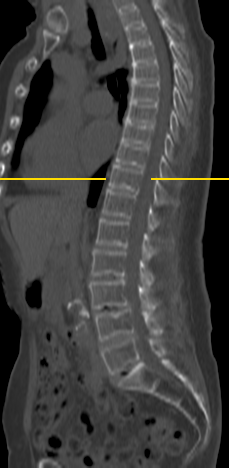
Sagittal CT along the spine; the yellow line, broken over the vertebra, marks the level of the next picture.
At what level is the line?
The slice is at T11.
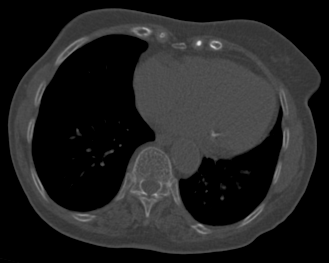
Axial CT, bone window.
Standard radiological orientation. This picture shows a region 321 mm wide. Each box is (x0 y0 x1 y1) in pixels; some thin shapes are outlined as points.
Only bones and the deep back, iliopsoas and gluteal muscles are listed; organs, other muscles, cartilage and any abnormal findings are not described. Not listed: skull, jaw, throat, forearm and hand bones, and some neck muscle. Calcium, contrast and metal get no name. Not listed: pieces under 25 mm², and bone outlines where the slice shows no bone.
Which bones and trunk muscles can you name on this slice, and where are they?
Anatomy:
- Part of T10: (139 197 156 216)
- T11 vertebra: (128 146 172 198)
- Left 6th rib: (279 89 287 113)
- Left 7th rib: (284 128 289 148)
- Left 8th rib: (274 162 281 182)
- Left 9th rib: (240 203 264 225)
- Left 10th rib: (193 225 210 233)
- Left 11th rib: (171 181 179 202)
- Right 6th rib: (56 37 87 64)
- Right 7th rib: (34 80 45 104)
- Right 8th rib: (26 118 33 141)
- Right 9th rib: (31 168 44 198)
- Right 10th rib: (71 212 93 221)
- Right 11th rib: (116 176 131 199)
- Left deep back muscles: (153 203 186 234)
- Right deep back muscles: (100 202 141 230)